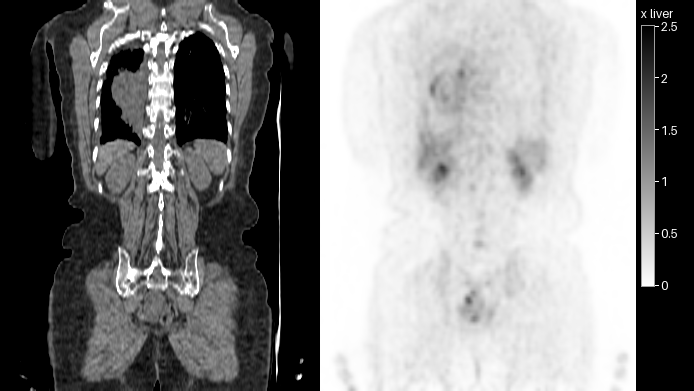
FDG PET/CT, coronal reformat; CT on the left, PET in inverted gray scale on the right.
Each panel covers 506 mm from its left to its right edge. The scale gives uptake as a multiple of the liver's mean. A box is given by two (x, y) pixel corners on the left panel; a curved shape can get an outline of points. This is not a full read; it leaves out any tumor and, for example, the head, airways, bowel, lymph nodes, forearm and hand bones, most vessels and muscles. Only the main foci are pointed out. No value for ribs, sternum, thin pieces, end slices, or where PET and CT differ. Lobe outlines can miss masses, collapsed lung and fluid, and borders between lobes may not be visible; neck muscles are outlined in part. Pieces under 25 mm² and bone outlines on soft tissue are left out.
The plane lies in the back part of the trunk.
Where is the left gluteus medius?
At (199, 260)-(206, 277).
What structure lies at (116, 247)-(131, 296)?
Right ilium, mean uptake 0.5 times the liver's.
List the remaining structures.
Left scapula: outline (217, 22) (223, 22) (225, 25) (227, 40) (229, 41) (230, 46) (237, 47) (237, 55) (235, 58) (233, 58) (232, 53) (227, 46) (224, 28) (220, 27) and (208, 6)-(215, 21)
Right gluteus medius: (113, 256)-(115, 262)
Left gluteus maximus: (171, 263)-(235, 381); mean uptake 0.2 times the liver's
Left kidney: (186, 147)-(211, 190); mean uptake 1.2 times the liver's
Right deep back muscles: (121, 185)-(157, 265) and (140, 13)-(160, 33); mean uptake 0.3 times the liver's
Liver: (95, 141)-(134, 174); mean uptake on this slice 1.0 times the whole liver's mean
Spleen: (193, 141)-(226, 174); mean uptake 0.7 times the liver's
Right scapula: outline (105, 3) (112, 3) (116, 9) (123, 9) (123, 12) (118, 12) (112, 24) (102, 31) (101, 49) (96, 59) (96, 65) (93, 68) (91, 65) (91, 53) (96, 53) (99, 49) (101, 28) (114, 18) (114, 13) (111, 12) (111, 9) (105, 8)
Left ilium: (184, 250)-(198, 296); mean uptake 0.4 times the liver's
Left ribs: (200, 25)-(210, 30) and (182, 31)-(190, 37) and (216, 44)-(224, 55) and (171, 47)-(177, 52) and (169, 56)-(173, 71) and (224, 66)-(229, 77) and (170, 72)-(172, 83) and (226, 84)-(229, 96) and (171, 91)-(172, 96) and (226, 103)-(229, 112) and (171, 106)-(174, 118) and (228, 122)-(231, 134) and (170, 125)-(174, 137) and (227, 150)-(230, 162) and (220, 181)-(222, 190)
Right upper lobe: (114, 47)-(135, 55)
Left deep back muscles: (163, 178)-(194, 268) and (166, 9)-(182, 33); mean uptake 0.2 times the liver's
Right gluteus maximus: (86, 263)-(143, 377); mean uptake 0.2 times the liver's
Left lower lobe: (174, 31)-(227, 143); mean uptake 0.3 times the liver's
Vertebrae (parts of 15 levels): (162, 9)-(164, 15) and (161, 22)-(166, 30) and (142, 31)-(180, 46) and (152, 44)-(156, 55) and (165, 44)-(169, 55) and (151, 63)-(158, 77) and (163, 63)-(169, 77) and (152, 78)-(171, 93) and (151, 94)-(170, 108) and (151, 109)-(156, 121) and (164, 109)-(170, 121) and (147, 125)-(154, 137) and (165, 125)-(169, 137) and (147, 144)-(153, 155) and (165, 144)-(172, 155) and (138, 163)-(174, 190) and (147, 185)-(150, 193) and (170, 185)-(173, 190) and (159, 194)-(162, 209) and (159, 216)-(161, 230) and (157, 231)-(161, 243) and (157, 244)-(160, 252)
Sacrum: (128, 260)-(186, 293); mean uptake 0.4 times the liver's
Right ribs: outline (135, 31) (139, 31) (139, 37) (136, 37) (135, 40) (127, 40) (126, 43) (120, 43) (119, 46) (116, 46) (115, 49) (112, 49) (111, 52) (109, 52) (112, 44) (115, 44) (119, 38) (125, 38) (126, 34) (134, 34) and (144, 44)-(149, 52) and (148, 59)-(151, 71) and (99, 63)-(106, 74) and (148, 75)-(151, 83) and (97, 81)-(101, 90) and (148, 91)-(150, 96) and (97, 97)-(98, 105) and (146, 106)-(149, 115) and (94, 119)-(97, 130) and (143, 128)-(144, 134) and (93, 147)-(96, 159) and (99, 185)-(100, 193)
Right kidney: (105, 156)-(134, 193); mean uptake 1.3 times the liver's
Right lower lobe: (99, 50)-(145, 143); mean uptake 0.7 times the liver's